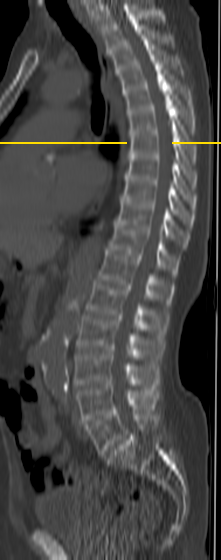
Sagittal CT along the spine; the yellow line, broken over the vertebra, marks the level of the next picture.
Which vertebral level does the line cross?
Level: T7.
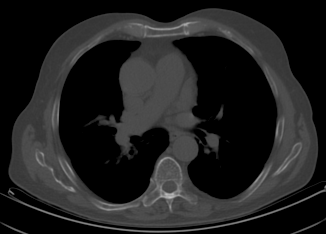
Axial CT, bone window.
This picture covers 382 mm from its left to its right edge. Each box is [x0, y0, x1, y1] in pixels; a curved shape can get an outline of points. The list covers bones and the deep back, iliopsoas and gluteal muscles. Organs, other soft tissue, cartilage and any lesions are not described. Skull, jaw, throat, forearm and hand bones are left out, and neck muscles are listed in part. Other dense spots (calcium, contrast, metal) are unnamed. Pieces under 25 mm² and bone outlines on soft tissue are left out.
| Structure | Location |
|---|---|
| part of T6 | [165, 198, 172, 209] |
| T7 vertebra | [143, 157, 196, 206] |
| left 4th rib | [230, 36, 253, 54] |
| left 5th rib | [265, 71, 277, 96] |
| left 6th rib | [275, 119, 283, 142] |
| left 7th rib | outline 268,167 269,170 260,184 246,198 239,201 246,195 247,189 263,170 |
| right 4th rib | [71, 42, 95, 64] |
| right 5th rib | [52, 101, 58, 130] |
| right 6th rib | [59, 159, 75, 184] |
| right 7th rib | outline 151,179 153,181 152,189 136,206 108,210 95,204 97,201 114,205 129,203 146,192 |
| sternum | [143, 24, 186, 37] |
| left scapula | outline 299,142 301,143 301,147 296,156 282,171 273,175 291,153 294,145 |
| right scapula | outline 37,150 43,154 45,163 51,167 55,177 66,186 72,187 75,191 65,188 54,178 53,174 46,166 41,165 37,161 35,156 |
| left deep back muscles | [174, 200, 204, 212] |
| right deep back muscles | [138, 201, 166, 215] |